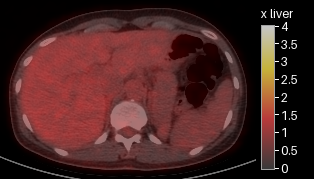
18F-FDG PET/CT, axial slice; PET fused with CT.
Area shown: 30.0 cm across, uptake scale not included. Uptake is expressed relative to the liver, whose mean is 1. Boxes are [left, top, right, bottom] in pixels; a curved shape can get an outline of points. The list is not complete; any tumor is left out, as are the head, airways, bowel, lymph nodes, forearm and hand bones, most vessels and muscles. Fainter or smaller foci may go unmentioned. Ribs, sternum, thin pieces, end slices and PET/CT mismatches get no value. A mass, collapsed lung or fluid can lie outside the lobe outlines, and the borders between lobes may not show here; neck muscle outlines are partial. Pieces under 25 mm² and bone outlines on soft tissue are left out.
Abdomen.
Right adrenal gland: [106, 98, 110, 107]. The liver is at [22, 30, 176, 147], mean uptake on this slice 1.0 times the whole liver's mean. Pancreas [154, 74, 176, 116]: mean uptake 0.6 times the liver's. The spleen is at [170, 80, 232, 147], mean uptake 0.7 times the liver's. Stomach: outline 182,34 190,34 191,35 194,35 195,37 199,39 200,42 198,41 195,37 186,36 185,34 184,34 183,36 179,36 176,39 176,40 173,42 173,47 174,48 174,50 178,52 181,52 182,53 184,52 190,52 191,51 194,51 194,52 193,52 192,53 192,55 188,57 186,60 184,60 176,69 173,70 172,72 168,72 167,70 164,69 163,65 165,63 166,57 168,56 168,53 170,50 170,47 172,46 173,39 175,37 177,37 178,35 181,35. The aorta is at [125, 82, 146, 100], mean uptake 0.8 times the liver's. Inferior vena cava: [104, 80, 122, 97]. Portal and splenic vein at [88, 65, 100, 74]. The left deep back muscles are at [132, 143, 178, 161], mean uptake 0.4 times the liver's. Right deep back muscles [82, 143, 124, 159]: mean uptake 0.4 times the liver's. The vertebra is at [111, 102, 146, 129] and [115, 135, 139, 150]. The right ribs are at [40, 38, 54, 46] and [24, 57, 31, 65] and [16, 80, 20, 92] and [23, 115, 31, 130] and [94, 134, 106, 143] and [55, 148, 66, 155]. Left ribs: [202, 30, 216, 38] and [225, 52, 231, 61] and [234, 77, 238, 88] and [224, 111, 231, 127] and [150, 136, 161, 143] and [190, 147, 202, 154].